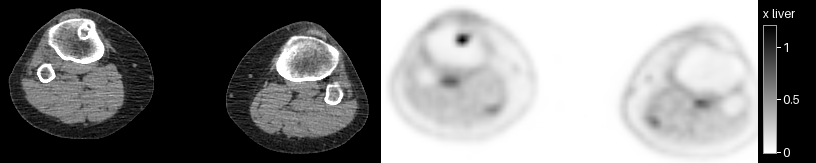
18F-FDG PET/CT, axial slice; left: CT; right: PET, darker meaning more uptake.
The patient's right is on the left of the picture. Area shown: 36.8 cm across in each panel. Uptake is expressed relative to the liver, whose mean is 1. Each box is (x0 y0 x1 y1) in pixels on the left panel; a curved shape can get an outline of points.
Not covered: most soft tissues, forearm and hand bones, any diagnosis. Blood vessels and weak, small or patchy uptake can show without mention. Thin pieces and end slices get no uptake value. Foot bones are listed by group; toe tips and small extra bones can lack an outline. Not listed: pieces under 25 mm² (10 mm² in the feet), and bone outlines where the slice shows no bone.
Knee region.
The left fibula is at (325 84 342 105), mean uptake 0.3 times the liver's. Right fibula, (37 63 54 82), mean uptake 0.1 times the liver's. Left tibia (276 36 338 82): mean uptake 0.1 times the liver's. Right tibia (48 18 104 64): mean uptake 0.1 times the liver's away from the focus.
Focal uptake in the right tibia, at (77 36 85 42): peak above 1.2 times the liver's mean, the top of the scale. A blood vessel, other physiologic uptake, inflammation or a lesion can look like this.